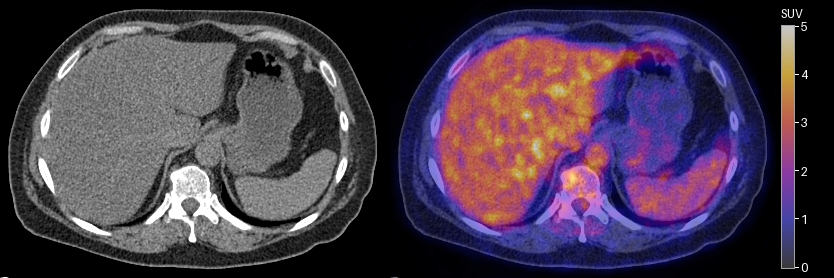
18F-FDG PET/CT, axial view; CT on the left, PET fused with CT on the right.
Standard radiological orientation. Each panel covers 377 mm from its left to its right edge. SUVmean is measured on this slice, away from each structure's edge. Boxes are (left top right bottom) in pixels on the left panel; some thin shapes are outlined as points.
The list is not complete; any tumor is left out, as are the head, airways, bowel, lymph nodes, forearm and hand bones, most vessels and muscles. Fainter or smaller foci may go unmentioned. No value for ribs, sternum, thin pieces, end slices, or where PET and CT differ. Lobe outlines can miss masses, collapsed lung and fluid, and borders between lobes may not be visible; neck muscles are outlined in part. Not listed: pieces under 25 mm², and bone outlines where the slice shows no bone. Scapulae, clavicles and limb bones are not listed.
The slice passes through the abdomen.
| Structure | Location | Uptake |
|---|---|---|
| liver | (47 34 235 224) | SUVmean about 3.0 |
| left lower lobe | (222 188 267 224) | - |
| spleen | (235 148 337 220) | SUVmean about 2.4 |
| stomach | (216 50 303 173) | SUVmean about 1.2 |
| aorta | (195 142 221 166) | SUVmean about 2.9 |
| inferior vena cava | (167 133 178 146) | - |
| left deep back muscles | (198 221 254 249) | SUVmean about 0.9 |
| right deep back muscles | (125 222 186 249) | SUVmean about 1.0 |
| vertebrae (parts of two levels) | (164 165 218 223) and (184 218 194 241) | SUVmean about 2.6 |
| right ribs | (59 50 78 77) and (41 110 49 135) and (39 158 53 192) and (145 194 170 224) and (73 218 109 234) | - |
| left ribs | (321 61 335 86) and (341 111 347 129) and (338 158 346 181) and outline 212,195 216,197 217,202 225,211 233,218 249,225 249,229 244,229 220,215 211,205 and (292 213 318 230) | - |